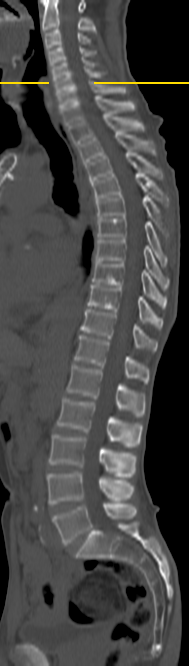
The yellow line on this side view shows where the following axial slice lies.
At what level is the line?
The slice is at C6.
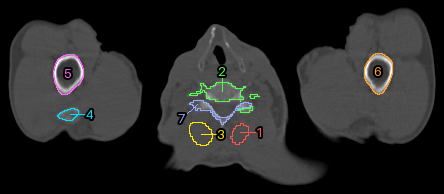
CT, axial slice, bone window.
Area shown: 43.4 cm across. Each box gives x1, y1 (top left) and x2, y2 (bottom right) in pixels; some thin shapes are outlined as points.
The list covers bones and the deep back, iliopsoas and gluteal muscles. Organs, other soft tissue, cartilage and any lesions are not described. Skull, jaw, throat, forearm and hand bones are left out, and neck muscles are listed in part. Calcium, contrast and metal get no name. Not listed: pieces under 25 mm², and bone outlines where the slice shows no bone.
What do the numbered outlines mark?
1: left deep back muscles (part)
2: C6 vertebra
3: right deep back muscles (part)
4: right scapula
5: right humerus
6: left humerus
7: C7 vertebra